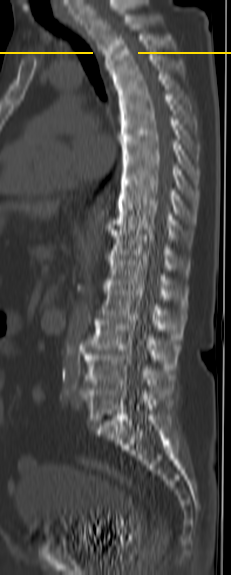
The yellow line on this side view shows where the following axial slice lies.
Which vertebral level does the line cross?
The slice is at T3.
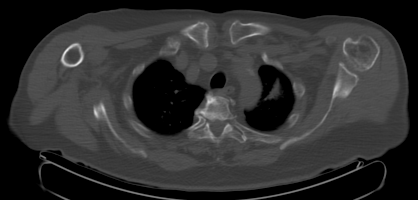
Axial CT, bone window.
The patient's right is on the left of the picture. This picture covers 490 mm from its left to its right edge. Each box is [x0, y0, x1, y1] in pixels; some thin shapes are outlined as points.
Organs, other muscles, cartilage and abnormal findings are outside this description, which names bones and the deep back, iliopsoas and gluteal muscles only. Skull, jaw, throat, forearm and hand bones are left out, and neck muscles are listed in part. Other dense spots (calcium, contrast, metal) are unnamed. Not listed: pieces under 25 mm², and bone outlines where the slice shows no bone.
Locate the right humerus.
At [61, 41, 84, 66].
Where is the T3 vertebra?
At [203, 96, 231, 119] and [214, 136, 223, 143].
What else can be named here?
Left 1st rib: [262, 54, 282, 69]
Left 4th rib: outline 235,122 239,122 253,132 270,135 277,140 272,142 253,140 237,128 234,125
Right 4th rib: [132, 122, 149, 137] and [188, 117, 204, 134]
Left clavicle: [229, 22, 270, 43]
Left humerus: [342, 35, 379, 74]
Left scapula: outline 339,62 358,76 356,84 346,96 333,100 322,122 310,134 281,147 281,143 288,137 299,136 321,120 331,100
Right 3rd rib: [124, 96, 131, 109]
Right 2nd rib: [133, 65, 143, 76]
Part of T4: [190, 124, 214, 140] and [221, 124, 244, 142]
Right deep back muscles: [185, 140, 213, 159]
Left 3rd rib: [288, 114, 298, 127]
Right clavicle: [180, 22, 209, 46]
Right scapula: outline 101,99 114,130 127,144 142,148 145,151 144,155 132,152 114,134 104,119 95,116 93,106
Right 1st rib: [160, 42, 179, 55]
Left deep back muscles: [221, 139, 245, 156]
Left 2nd rib: [293, 83, 303, 97]